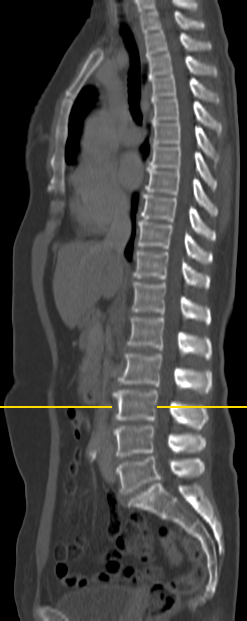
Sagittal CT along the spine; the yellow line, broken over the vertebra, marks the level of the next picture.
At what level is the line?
Level: L3.
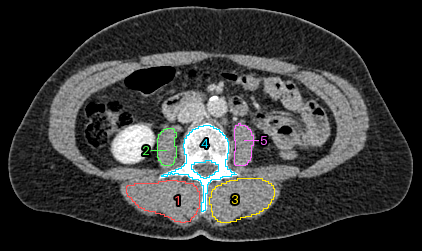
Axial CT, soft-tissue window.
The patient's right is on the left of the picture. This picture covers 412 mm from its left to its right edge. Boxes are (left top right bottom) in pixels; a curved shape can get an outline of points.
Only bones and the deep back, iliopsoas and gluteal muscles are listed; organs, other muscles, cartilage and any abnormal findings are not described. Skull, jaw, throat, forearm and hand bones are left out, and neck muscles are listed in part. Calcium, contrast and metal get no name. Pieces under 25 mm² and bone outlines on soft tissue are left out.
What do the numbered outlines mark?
1: right deep back muscles
2: right psoas
3: left deep back muscles
4: L3 vertebra
5: left psoas